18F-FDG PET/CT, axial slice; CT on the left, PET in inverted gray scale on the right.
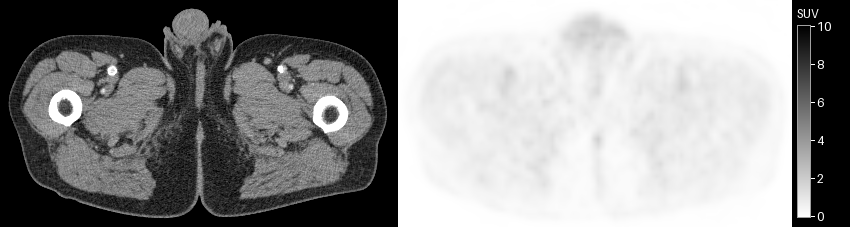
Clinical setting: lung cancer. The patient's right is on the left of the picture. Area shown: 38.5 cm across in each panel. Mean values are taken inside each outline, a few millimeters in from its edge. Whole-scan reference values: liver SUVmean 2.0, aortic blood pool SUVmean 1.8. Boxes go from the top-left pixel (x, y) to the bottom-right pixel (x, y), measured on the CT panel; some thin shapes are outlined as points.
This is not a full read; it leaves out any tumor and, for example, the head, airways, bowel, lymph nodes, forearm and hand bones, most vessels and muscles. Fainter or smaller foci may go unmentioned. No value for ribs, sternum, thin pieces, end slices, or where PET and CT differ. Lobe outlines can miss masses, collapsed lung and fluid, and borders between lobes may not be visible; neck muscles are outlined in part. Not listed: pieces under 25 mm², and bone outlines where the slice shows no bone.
Upper thighs.
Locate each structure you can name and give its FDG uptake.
Left gluteus maximus (245, 143) to (343, 196): mean SUV 0.7. Right gluteus maximus (53, 140) to (150, 196): mean SUV 0.7. The left femur is at (313, 95) to (347, 132), mean SUV 0.6. Right femur (48, 89) to (81, 126): mean SUV 0.6.